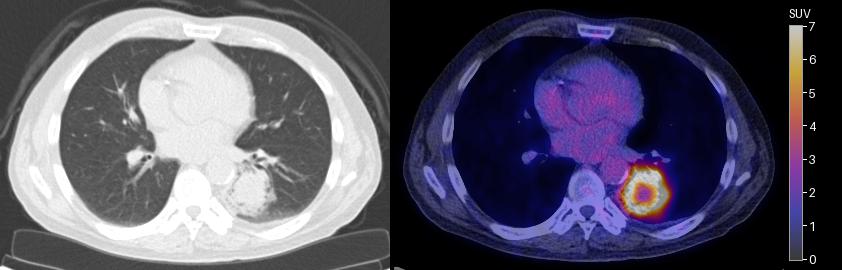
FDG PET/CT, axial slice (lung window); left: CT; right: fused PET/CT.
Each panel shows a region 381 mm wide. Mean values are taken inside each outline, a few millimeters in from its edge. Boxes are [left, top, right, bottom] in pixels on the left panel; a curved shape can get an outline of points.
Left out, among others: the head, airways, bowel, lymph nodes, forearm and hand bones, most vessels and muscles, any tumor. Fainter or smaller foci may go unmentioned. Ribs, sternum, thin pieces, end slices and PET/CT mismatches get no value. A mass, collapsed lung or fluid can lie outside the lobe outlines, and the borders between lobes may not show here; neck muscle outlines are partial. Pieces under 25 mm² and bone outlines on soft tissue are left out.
Thoracic level.
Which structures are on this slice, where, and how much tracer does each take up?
The left lower lobe is at [236, 145, 331, 223], SUVmean 0.7. Right lower lobe [64, 138, 178, 226]: SUVmean 0.6. Right middle lobe, [59, 39, 194, 164], SUVmean 0.5. The left upper lobe is at [213, 42, 331, 157], SUVmean 0.4. Myocardium [208, 76, 249, 121]: SUVmean 2.0. The left atrium is at [161, 116, 229, 158], SUVmean 2.1. The right atrium is at [138, 76, 171, 126], SUVmean 2.1. Left ventricle: [207, 98, 217, 114]. Right ventricle, [172, 56, 229, 90], SUVmean 1.7. The aorta is at [207, 158, 234, 184] and [172, 91, 201, 117], SUVmean 2.2. Left deep back muscles, [198, 227, 241, 247], SUVmean 0.9. Right deep back muscles [148, 227, 187, 249]: SUVmean 0.9. Left scapula: [342, 173, 354, 184]. The right scapula is at [30, 167, 50, 197]. The sternum is at [183, 24, 220, 38]. The vertebrae (parts of two levels) are at outline 199,175 209,187 207,209 217,216 226,231 219,234 212,229 206,220 198,218 202,207 190,203 183,208 189,220 179,218 174,229 165,234 162,230 178,214 178,205 204,194 and [185, 222, 201, 235]. Right ribs at [64, 62, 84, 89] and [48, 118, 58, 143] and [55, 167, 72, 203] and outline 170,199 175,203 174,211 151,234 113,238 99,227 140,227 154,220. Left ribs at [312, 70, 332, 95] and [333, 121, 341, 141] and [327, 161, 340, 189] and [211, 198, 233, 227] and outline 304,215 308,218 303,224 283,237 267,238 255,234 280,227.
There is a focus of increased uptake in the chest, left of the midline, next to the left lower lobe and the aorta (peak above SUV 7, the top of the scale), at [226, 165, 277, 217].